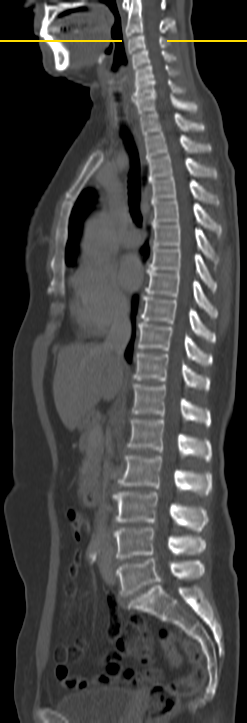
The yellow line on this side view shows where the following axial slice lies.
The slice is at C3.
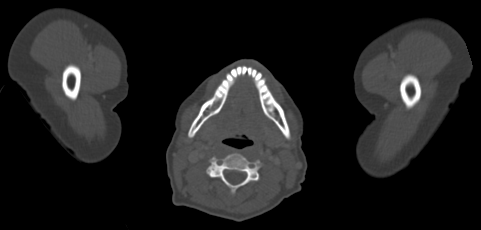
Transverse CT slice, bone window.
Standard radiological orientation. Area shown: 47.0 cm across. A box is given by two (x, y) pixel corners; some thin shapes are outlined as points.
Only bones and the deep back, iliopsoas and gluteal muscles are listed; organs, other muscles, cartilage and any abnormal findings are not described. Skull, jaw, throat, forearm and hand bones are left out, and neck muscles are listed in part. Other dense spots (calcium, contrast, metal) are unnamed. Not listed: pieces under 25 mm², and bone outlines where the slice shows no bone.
Anatomy:
C3: (207, 154)-(261, 193)
Left humerus: (400, 73)-(421, 109)
Right humerus: (62, 63)-(80, 100)